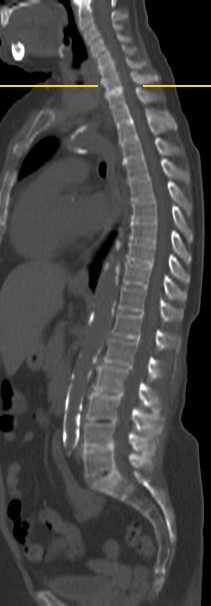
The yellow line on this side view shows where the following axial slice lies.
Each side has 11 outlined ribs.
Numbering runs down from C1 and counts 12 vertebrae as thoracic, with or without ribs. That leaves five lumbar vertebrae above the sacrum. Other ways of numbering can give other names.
Level: C7.
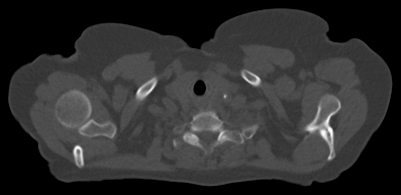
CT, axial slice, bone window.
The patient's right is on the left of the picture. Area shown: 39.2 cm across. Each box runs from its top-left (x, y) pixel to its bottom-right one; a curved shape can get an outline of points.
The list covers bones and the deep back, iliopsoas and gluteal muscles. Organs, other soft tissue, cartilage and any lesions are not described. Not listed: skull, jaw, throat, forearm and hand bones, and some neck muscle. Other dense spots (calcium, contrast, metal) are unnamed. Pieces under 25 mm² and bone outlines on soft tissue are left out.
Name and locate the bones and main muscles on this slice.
| Structure | Location |
|---|---|
| C7 vertebra | outline (208, 110) (222, 121) (219, 128) (191, 129) (184, 126) (188, 136) (201, 144) (205, 151) (211, 149) (206, 154) (201, 146) (186, 142) (182, 133) (175, 133) (174, 127) (190, 123) (195, 115) |
| part of T1 | (218, 129) to (244, 143) and (174, 140) to (181, 146) and (189, 134) to (197, 140) |
| left 1st rib | (241, 125) to (257, 137) |
| left clavicle | (241, 70) to (261, 86) |
| right clavicle | (135, 77) to (157, 103) |
| right humerus | (55, 89) to (91, 130) |
| left scapula | (303, 94) to (340, 159) |
| right scapula | (75, 118) to (115, 138) and (72, 145) to (83, 166) |
| left deep back muscles | (217, 144) to (244, 166) |
| right deep back muscles | (175, 146) to (202, 166) |